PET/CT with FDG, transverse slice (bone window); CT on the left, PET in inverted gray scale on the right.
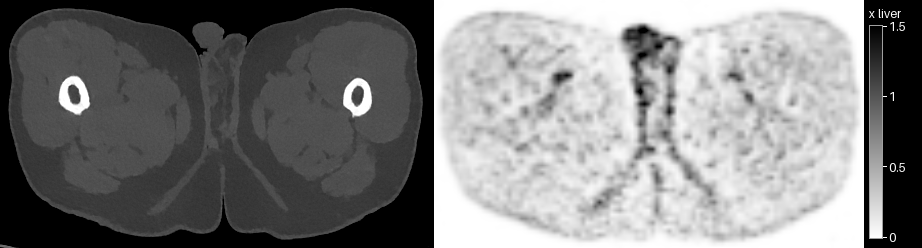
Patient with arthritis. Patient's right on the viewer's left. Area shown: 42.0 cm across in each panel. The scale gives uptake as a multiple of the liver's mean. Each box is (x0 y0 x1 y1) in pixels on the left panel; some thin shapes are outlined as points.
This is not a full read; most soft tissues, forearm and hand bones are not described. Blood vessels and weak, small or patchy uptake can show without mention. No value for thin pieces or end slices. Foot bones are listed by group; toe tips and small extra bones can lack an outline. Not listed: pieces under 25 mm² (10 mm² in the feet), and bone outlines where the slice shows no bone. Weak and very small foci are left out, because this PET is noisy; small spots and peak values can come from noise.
The slice passes through the thighs.
| Structure | Location | Uptake |
|---|---|---|
| left gluteus maximus | (344 158 366 185) | - |
| left femur | (342 76 372 116) | mean uptake 0.2 times the liver's |
| right femur | (58 73 89 115) | mean uptake 0.2 times the liver's |
An area of increased uptake lies between the thighs, covering (189 25 244 126); peak above 1.5 times the liver's mean, the top of the scale. There is a focus of increased uptake between the thighs (peak uptake 1.4 times the liver's mean), at (229 59 240 75). A focus of increased uptake lies in the right thigh, at (119 72 137 84); peak uptake 1.4 times the liver's mean. A focus of increased uptake lies between the thighs, at (231 102 239 116); peak uptake 1.4 times the liver's mean. Blood vessels and other physiologic uptake can look like this, as can disease.